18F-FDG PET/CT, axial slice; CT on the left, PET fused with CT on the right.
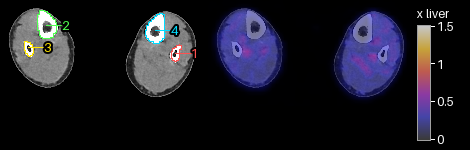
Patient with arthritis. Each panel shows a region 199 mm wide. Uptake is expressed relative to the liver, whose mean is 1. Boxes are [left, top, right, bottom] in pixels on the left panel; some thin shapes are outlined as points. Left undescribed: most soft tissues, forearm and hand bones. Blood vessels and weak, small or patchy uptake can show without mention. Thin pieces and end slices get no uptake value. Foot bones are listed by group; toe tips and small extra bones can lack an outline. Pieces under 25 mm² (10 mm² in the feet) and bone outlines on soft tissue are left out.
The slice passes through the lower legs.
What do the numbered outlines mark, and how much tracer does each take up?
1: left fibula
2: right tibia, about 0.1 x liver
3: right fibula
4: left tibia, about 0.1 x liver